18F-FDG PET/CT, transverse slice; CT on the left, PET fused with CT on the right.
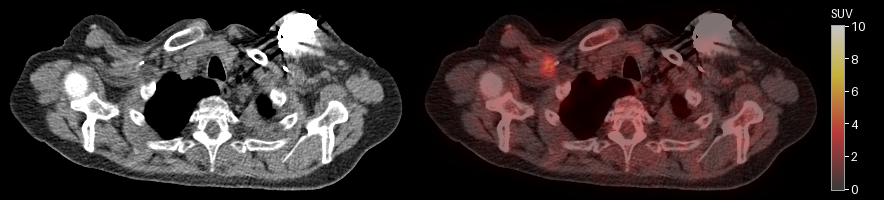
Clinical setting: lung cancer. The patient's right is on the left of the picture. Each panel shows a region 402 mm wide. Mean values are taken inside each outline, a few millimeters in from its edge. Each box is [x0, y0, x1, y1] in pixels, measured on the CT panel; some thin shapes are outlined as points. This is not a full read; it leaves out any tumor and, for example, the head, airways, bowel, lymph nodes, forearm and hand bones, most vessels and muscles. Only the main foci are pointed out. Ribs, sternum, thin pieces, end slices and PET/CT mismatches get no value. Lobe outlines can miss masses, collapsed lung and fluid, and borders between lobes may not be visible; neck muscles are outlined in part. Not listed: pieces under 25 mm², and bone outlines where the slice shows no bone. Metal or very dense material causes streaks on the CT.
Lower neck and top of the chest.
[{"structure": "left upper lobe", "location": "[260, 99, 270, 114]"}, {"structure": "right upper lobe", "location": "[146, 73, 216, 137]", "uptake": "SUVmean about 0.5"}, {"structure": "left thyroid lobe", "location": "[214, 41, 236, 68]", "uptake": "SUVmean about 1.3"}, {"structure": "right thyroid lobe", "location": "[198, 42, 213, 60]"}, {"structure": "left deep back muscles", "location": "[217, 144, 247, 168]", "uptake": "SUVmean about 1.4"}, {"structure": "right deep back muscles", "location": "[183, 142, 207, 166]", "uptake": "SUVmean about 1.3"}, {"structure": "left clavicle", "location": "[248, 49, 270, 68]"}, {"structure": "right clavicle", "location": "[164, 28, 197, 51]", "uptake": "SUVmean about 1.8"}, {"structure": "right humerus", "location": "[64, 71, 90, 98]", "uptake": "SUVmean about 1.2"}, {"structure": "left scapula", "location": "[304, 101, 347, 163] and [287, 146, 297, 158]", "uptake": "SUVmean about 1.8"}, {"structure": "right scapula", "location": "[71, 91, 118, 151]", "uptake": "SUVmean about 1.6"}, {"structure": "vertebrae (parts of three levels)", "location": "[199, 96, 228, 112] and outline 201,115 223,116 230,133 214,153 213,168 210,166 212,160 207,145 197,139 194,133 215,139 223,130 219,122 212,118 200,129 and [179, 141, 193, 152] and [232, 141, 244, 151]", "uptake": "SUVmean about 2.1"}, {"structure": "right ribs", "location": "[142, 84, 154, 100] and [131, 110, 144, 124] and [191, 112, 197, 119] and [149, 139, 181, 149]"}, {"structure": "left ribs", "location": "[271, 92, 285, 104] and [229, 113, 236, 120] and [280, 113, 296, 128] and [245, 140, 284, 149]"}]
There is a focus of increased uptake in the lower neck or upper chest, right of the midline (peak SUV 4.6 in this picture), at [127, 58, 138, 73].